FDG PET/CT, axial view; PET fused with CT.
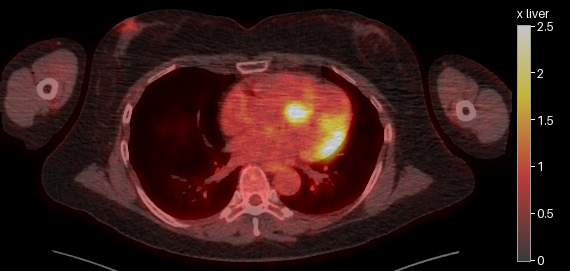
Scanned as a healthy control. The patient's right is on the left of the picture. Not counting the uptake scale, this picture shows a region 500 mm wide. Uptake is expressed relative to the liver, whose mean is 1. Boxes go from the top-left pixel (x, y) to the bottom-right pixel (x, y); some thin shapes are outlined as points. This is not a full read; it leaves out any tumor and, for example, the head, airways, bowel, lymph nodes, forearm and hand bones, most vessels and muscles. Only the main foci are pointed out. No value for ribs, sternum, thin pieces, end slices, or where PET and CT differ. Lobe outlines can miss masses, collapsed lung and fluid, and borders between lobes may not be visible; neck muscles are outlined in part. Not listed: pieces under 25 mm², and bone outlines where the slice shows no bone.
The slice passes through the chest.
Left lower lobe, (281, 158) to (369, 214), mean uptake 0.4 times the liver's. Right lower lobe, (132, 141) to (238, 219), mean uptake 0.3 times the liver's. Right middle lobe (129, 68) to (231, 160): mean uptake 0.2 times the liver's. Left upper lobe, (322, 68) to (383, 176), mean uptake 0.3 times the liver's. Right upper lobe at (210, 74) to (232, 79). The myocardium is at outline (320, 85) (334, 85) (347, 95) (351, 104) (351, 123) (336, 149) (322, 157) (309, 158) (304, 157) (300, 147) (313, 149) (327, 144) (334, 137) (341, 123) (340, 104) (331, 94) (318, 95) (294, 120) (284, 115) (284, 109) (303, 93), mean uptake 2.0 times the liver's. Left atrium (235, 129) to (299, 164): mean uptake 0.9 times the liver's. The right atrium is at (220, 90) to (245, 132), mean uptake 0.9 times the liver's. Left ventricle, (283, 95) to (340, 148), mean uptake 1.2 times the liver's. The right ventricle is at (254, 72) to (316, 106), mean uptake 0.8 times the liver's. The aorta is at (244, 98) to (275, 125) and (275, 169) to (300, 196), mean uptake 0.8 times the liver's. Left deep back muscles, (260, 215) to (302, 234), mean uptake 0.3 times the liver's. The right deep back muscles are at (209, 216) to (251, 237), mean uptake 0.4 times the liver's. Left humerus (456, 100) to (475, 120): mean uptake 0.3 times the liver's. Right humerus (37, 78) to (57, 99): mean uptake 0.3 times the liver's. The sternum is at (236, 60) to (267, 72). Vertebrae (parts of two levels) (226, 165) to (285, 220) and (254, 218) to (259, 234): mean uptake 0.9 times the liver's. The right ribs are at (147, 65) to (174, 83) and (123, 105) to (131, 123) and (121, 141) to (128, 166) and outline (138, 189) (142, 190) (143, 194) (161, 212) (188, 226) (174, 226) (158, 217) (144, 203) and (219, 192) to (240, 218). The left ribs are at (334, 69) to (354, 83) and (371, 96) to (380, 111) and (385, 125) to (390, 141) and (349, 162) to (380, 211) and (270, 190) to (277, 203) and (281, 207) to (292, 215).